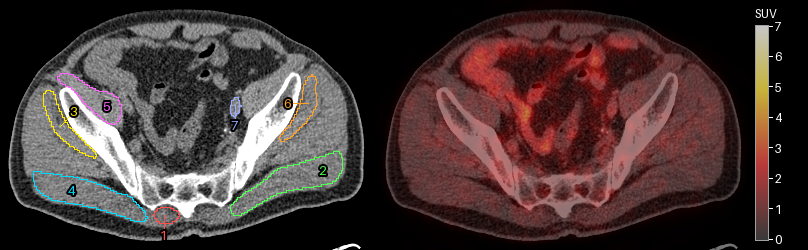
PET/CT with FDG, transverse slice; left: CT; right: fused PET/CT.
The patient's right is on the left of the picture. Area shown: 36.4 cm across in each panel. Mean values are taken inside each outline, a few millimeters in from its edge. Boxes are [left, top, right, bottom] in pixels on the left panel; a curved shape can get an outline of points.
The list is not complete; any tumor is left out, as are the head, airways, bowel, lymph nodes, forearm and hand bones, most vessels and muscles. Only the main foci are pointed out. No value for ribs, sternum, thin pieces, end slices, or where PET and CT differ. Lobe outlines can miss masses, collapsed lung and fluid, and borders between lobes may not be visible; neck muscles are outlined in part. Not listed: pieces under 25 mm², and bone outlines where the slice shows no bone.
Pelvic level.
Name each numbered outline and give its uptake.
1: right deep back muscles, SUVmean about 0.9
2: left gluteus maximus, SUVmean about 0.7
3: right gluteus minimus, SUVmean about 0.9
4: right gluteus maximus, SUVmean about 0.8
5: right iliopsoas, SUVmean about 0.9
6: left gluteus minimus, SUVmean about 0.9
7: left external iliac vein
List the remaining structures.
Left external iliac artery: [236, 88, 241, 95]
Right external iliac artery: [117, 91, 125, 98]
Right iliac vein: [122, 99, 133, 112]
Left deep back muscles: [197, 207, 219, 221]; SUVmean about 0.8
Left gluteus medius: [271, 74, 342, 163]; SUVmean about 0.9
Right gluteus medius: [23, 99, 99, 173]; SUVmean about 0.8
Left iliopsoas: outline 288,56 298,57 299,66 284,77 266,103 255,112 247,112 240,99 242,91 251,82 269,74; SUVmean about 1.0
Left ilium: outline 291,73 299,76 295,109 284,129 256,157 246,181 237,189 234,186 234,165 247,136 248,124 270,103; SUVmean about 0.9
Right ilium: outline 66,87 94,116 118,131 135,167 136,186 132,192 69,123 60,101 60,90; SUVmean about 1.1
Sacrum: [136, 162, 233, 216]; SUVmean about 0.9